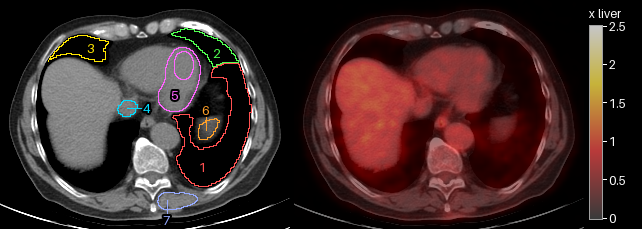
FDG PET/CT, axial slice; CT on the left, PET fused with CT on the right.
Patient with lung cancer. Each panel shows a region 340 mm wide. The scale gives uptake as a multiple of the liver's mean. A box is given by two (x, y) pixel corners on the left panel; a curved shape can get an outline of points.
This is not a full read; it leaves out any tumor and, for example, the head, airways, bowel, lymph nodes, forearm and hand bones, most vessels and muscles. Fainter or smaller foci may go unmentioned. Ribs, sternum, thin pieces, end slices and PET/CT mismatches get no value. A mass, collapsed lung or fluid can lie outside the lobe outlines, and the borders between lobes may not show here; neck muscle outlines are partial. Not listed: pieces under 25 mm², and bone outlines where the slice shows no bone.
Level of the lung bases and upper abdomen.
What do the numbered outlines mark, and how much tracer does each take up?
1: lower lobe of the left lung, about 0.3 x liver
2: upper lobe of the left lung, about 0.1 x liver
3: middle lobe of the right lung, about 0.2 x liver
4: IVC, about 0.7 x liver
5: heart muscle
6: spleen
7: left paraspinal muscles, about 0.3 x liver
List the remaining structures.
Liver: (42, 58)-(120, 158); here 0.9 times the whole liver's mean
Lower lobe of the right lung: outline (38, 90) (44, 110) (43, 126) (49, 153) (62, 168) (75, 173) (92, 173) (106, 162) (111, 150) (109, 132) (112, 124) (138, 123) (138, 130) (130, 141) (125, 171) (114, 185) (102, 191) (81, 189) (53, 168) (40, 137) (36, 110); about 0.3 x liver
Left ventricle: (175, 52)-(192, 78)
Right ventricle: (121, 46)-(173, 92); about 0.6 x liver
Aorta: (150, 123)-(179, 149); about 0.8 x liver
Right paraspinal muscles: (102, 191)-(147, 209); about 0.3 x liver
Sternum: (138, 32)-(144, 36)
Vertebrae (parts of three levels): (134, 142)-(167, 173) and (138, 178)-(145, 180) and (135, 179)-(170, 198) and (151, 204)-(155, 211); about 0.6 x liver
Right ribs: (42, 40)-(57, 63) and (32, 86)-(36, 103) and (31, 116)-(37, 132) and (37, 143)-(45, 160) and (56, 178)-(86, 196)
Left ribs: (239, 58)-(247, 74) and (248, 84)-(254, 97) and (251, 108)-(256, 122) and (242, 138)-(250, 160) and (205, 179)-(228, 193)